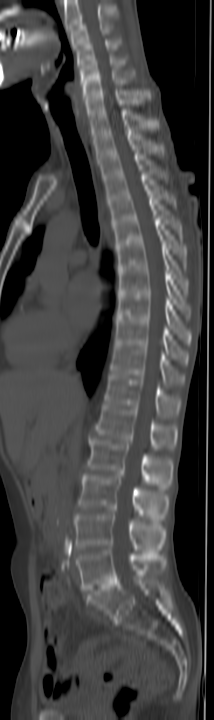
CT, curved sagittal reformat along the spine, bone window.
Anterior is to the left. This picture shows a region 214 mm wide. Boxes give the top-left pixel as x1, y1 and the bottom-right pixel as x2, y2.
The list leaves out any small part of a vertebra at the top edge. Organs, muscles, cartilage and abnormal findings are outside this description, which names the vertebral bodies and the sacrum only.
C2: x1=64 y1=0 x2=82 y2=29 (cut by the top edge). C3 at x1=70 y1=25 x2=89 y2=44. C4 at x1=77 y1=45 x2=94 y2=61. The C5 vertebra is at x1=81 y1=64 x2=98 y2=79. C6: x1=83 y1=80 x2=102 y2=95. C7: x1=87 y1=95 x2=104 y2=114. The T1 vertebra is at x1=91 y1=115 x2=109 y2=134. The T2 vertebra is at x1=95 y1=135 x2=115 y2=154. The T3 vertebra is at x1=99 y1=155 x2=122 y2=174. The T4 vertebra is at x1=105 y1=179 x2=128 y2=199. The T5 vertebra is at x1=110 y1=200 x2=135 y2=219. The T6 vertebra is at x1=115 y1=225 x2=142 y2=244. T7: x1=118 y1=245 x2=146 y2=269. The T8 vertebra is at x1=119 y1=270 x2=150 y2=294. T9 at x1=118 y1=295 x2=150 y2=316. T10 at x1=116 y1=320 x2=148 y2=344. The T11 vertebra is at x1=112 y1=349 x2=145 y2=374. T12 at x1=106 y1=378 x2=142 y2=404. The L1 vertebra is at x1=97 y1=409 x2=136 y2=439. L2: x1=90 y1=440 x2=126 y2=469. L3: x1=81 y1=475 x2=118 y2=509. The L4 vertebra is at x1=75 y1=515 x2=112 y2=544. The L5 vertebra is at x1=77 y1=553 x2=114 y2=589. Sacrum and coccyx at x1=87 y1=575 x2=186 y2=699.